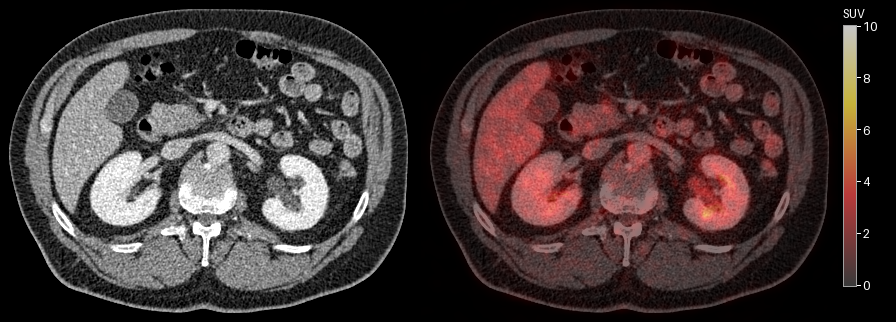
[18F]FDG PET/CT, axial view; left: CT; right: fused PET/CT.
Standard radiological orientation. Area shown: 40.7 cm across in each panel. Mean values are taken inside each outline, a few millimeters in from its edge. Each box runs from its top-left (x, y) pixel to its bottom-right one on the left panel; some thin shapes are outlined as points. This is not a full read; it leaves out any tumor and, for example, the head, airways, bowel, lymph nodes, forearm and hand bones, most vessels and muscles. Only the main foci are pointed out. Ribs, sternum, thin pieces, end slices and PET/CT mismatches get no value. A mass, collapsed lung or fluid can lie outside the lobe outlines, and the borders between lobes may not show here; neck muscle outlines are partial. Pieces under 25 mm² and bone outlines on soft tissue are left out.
Abdomen.
Gallbladder, (104, 90) to (137, 121), SUVmean 1.6. Left kidney (261, 155) to (327, 229): SUVmean 2.9. Right kidney (91, 152) to (159, 225): SUVmean 2.7. Liver, (52, 61) to (128, 212), SUVmean 2.4. Pancreas (161, 104) to (204, 134): SUVmean 1.8. Aorta, (206, 142) to (230, 163), SUVmean 2.2. The inferior vena cava is at (161, 138) to (190, 158), SUVmean 1.6. The left deep back muscles are at (212, 236) to (302, 286), SUVmean 0.6. Right deep back muscles (108, 238) to (199, 283): SUVmean 0.7. Left psoas: (238, 199) to (242, 211). Right psoas at (169, 195) to (177, 214). Vertebra (178, 187) to (234, 214) and outline (197, 222) (203, 227) (219, 224) (219, 232) (208, 239) (207, 265) (201, 263) (203, 236) (194, 232) and (161, 227) to (184, 238): SUVmean 1.3. Right ribs: (52, 202) to (73, 234) and (111, 243) to (140, 251). Left ribs at (354, 190) to (368, 218) and (277, 246) to (311, 251).
On PET there is increased uptake at (281, 205) to (300, 218) and (298, 174) to (312, 187), in or next to the left kidney (brightest of these: peak SUV 5.6 in this picture).